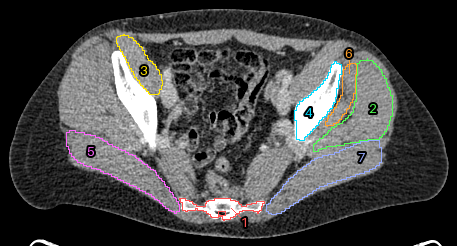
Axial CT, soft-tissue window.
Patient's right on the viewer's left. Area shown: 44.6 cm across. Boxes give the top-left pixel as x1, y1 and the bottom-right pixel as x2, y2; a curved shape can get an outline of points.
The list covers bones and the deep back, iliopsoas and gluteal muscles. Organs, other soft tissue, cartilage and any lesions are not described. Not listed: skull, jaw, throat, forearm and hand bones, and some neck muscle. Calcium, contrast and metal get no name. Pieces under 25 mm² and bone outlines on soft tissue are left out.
The slice passes through the pelvis.
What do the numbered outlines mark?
1: sacrum
2: left gluteus medius
3: right iliopsoas
4: left ilium
5: right gluteus maximus
6: left gluteus minimus
7: left gluteus maximus
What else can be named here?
Right ilium: x1=113 y1=50 x2=156 y2=146
Right gluteus medius: x1=60 y1=52 x2=139 y2=146
Right gluteus minimus: x1=97 y1=47 x2=130 y2=120
Left iliopsoas: x1=290 y1=43 x2=339 y2=99